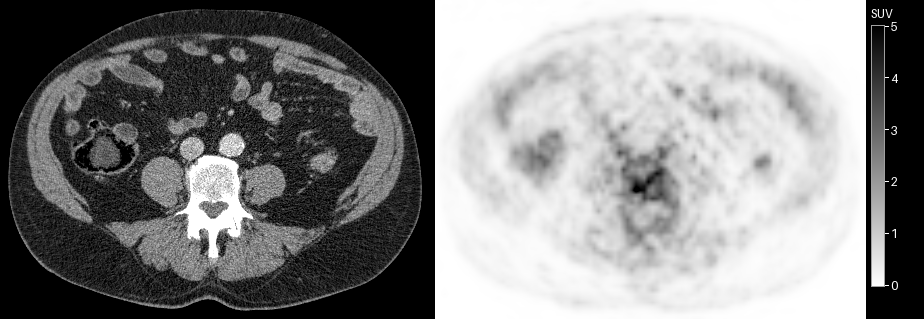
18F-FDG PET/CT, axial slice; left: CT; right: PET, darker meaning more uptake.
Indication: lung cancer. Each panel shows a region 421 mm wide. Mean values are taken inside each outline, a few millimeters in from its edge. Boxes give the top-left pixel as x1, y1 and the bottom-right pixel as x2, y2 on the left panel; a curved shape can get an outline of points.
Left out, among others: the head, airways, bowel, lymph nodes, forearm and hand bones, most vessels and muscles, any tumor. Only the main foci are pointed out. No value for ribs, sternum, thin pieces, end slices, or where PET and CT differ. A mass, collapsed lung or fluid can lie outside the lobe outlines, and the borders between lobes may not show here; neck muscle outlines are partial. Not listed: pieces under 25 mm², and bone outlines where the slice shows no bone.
Abdomen.
Outlined structures:
Aorta: x1=219 y1=133 x2=244 y2=155; SUVmean 1.8
Inferior vena cava: x1=180 y1=138 x2=202 y2=158; SUVmean 2.0
Left deep back muscles: x1=222 y1=226 x2=282 y2=278; SUVmean 0.9
Right deep back muscles: x1=142 y1=226 x2=205 y2=275; SUVmean 0.9
Left psoas: x1=245 y1=166 x2=282 y2=203; SUVmean 1.0
Right psoas: x1=143 y1=158 x2=182 y2=205; SUVmean 1.2
Vertebrae (parts of two levels): x1=180 y1=157 x2=251 y2=257 and x1=188 y1=221 x2=191 y2=234; SUVmean 3.1